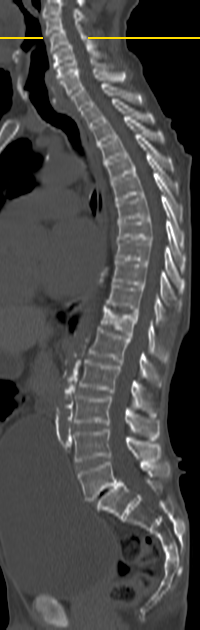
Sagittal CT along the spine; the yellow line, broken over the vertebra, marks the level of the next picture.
Level: C4.
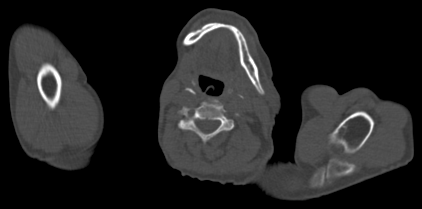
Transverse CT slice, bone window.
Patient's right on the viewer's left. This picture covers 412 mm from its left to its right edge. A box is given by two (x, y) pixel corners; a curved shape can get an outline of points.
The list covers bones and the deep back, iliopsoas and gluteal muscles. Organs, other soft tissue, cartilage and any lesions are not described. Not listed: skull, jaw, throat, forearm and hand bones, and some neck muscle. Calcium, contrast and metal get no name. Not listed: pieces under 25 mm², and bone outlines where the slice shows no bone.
C4 vertebra at (178, 100)-(234, 142). Left clavicle: (313, 169)-(324, 184). The left humerus is at (328, 111)-(373, 154). Right humerus at (37, 62)-(61, 110). The left scapula is at (326, 158)-(355, 178).